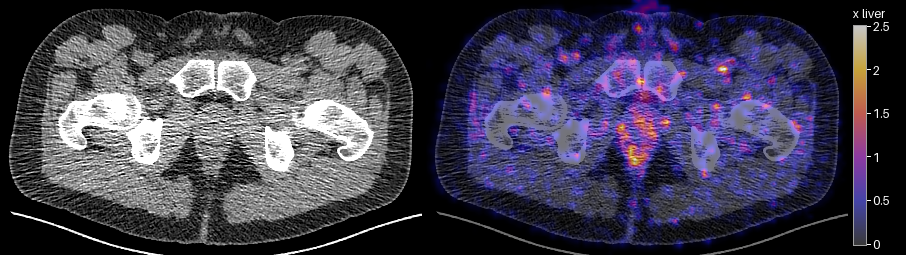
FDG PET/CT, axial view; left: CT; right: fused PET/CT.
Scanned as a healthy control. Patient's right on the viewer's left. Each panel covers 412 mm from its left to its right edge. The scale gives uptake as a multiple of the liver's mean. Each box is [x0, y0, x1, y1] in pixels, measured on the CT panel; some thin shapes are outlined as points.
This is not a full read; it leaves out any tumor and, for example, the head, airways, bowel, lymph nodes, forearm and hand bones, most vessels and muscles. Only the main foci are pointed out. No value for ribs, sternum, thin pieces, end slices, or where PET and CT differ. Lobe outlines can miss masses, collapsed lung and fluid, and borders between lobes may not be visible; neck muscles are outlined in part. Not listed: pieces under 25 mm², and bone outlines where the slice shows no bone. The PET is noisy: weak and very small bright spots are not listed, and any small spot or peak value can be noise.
Pelvic level.
| Structure | Location | Uptake |
|---|---|---|
| right femoral artery | [135, 51, 142, 60] | - |
| right femoral vein | [140, 53, 153, 64] | - |
| left gluteus maximus | [224, 161, 376, 223] | mean uptake 0.2 times the liver's |
| right gluteus maximus | [46, 145, 190, 217] | mean uptake 0.2 times the liver's |
| left iliopsoas | [311, 70, 340, 94] | mean uptake 0.4 times the liver's |
| right iliopsoas | [97, 56, 128, 84] | mean uptake 0.5 times the liver's |
| left pubic bone | [217, 61, 256, 101] | mean uptake 0.6 times the liver's |
| left ischium | [264, 125, 293, 172] | mean uptake 0.3 times the liver's |
| right ischium | [126, 118, 162, 164] | mean uptake 0.3 times the liver's |
| right pubic bone | [171, 59, 214, 97] | mean uptake 0.7 times the liver's |
| left femur | [291, 99, 372, 160] | mean uptake 0.2 times the liver's |
| right femur | [58, 92, 141, 149] | mean uptake 0.2 times the liver's |